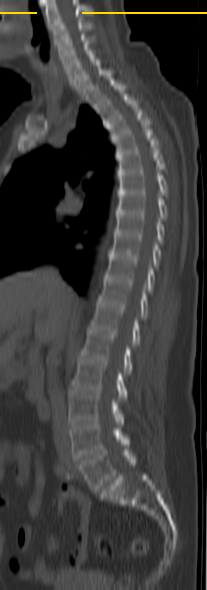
Sagittal CT along the spine; the yellow line, broken over the vertebra, marks the level of the next picture.
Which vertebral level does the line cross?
Level: C2.
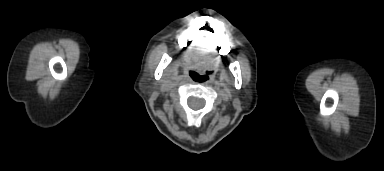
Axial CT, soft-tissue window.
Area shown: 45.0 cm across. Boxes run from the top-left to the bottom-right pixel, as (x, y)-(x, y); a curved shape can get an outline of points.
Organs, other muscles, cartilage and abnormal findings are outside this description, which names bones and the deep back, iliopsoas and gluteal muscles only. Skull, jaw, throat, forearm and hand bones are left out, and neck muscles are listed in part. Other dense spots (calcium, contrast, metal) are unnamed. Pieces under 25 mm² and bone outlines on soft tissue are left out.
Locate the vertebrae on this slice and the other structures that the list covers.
Anatomy:
- C2 vertebra: (176, 85)-(218, 126)
- Left humerus: (321, 89)-(338, 114)
- Right humerus: (49, 56)-(66, 79)